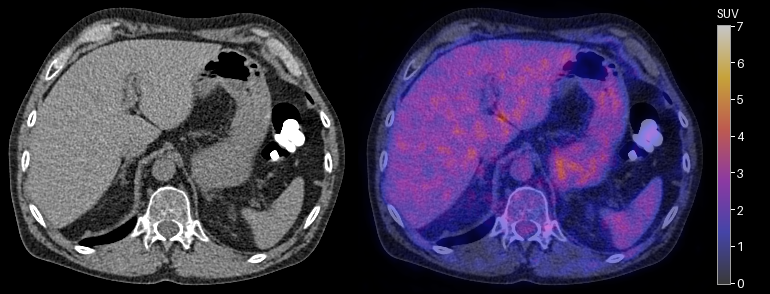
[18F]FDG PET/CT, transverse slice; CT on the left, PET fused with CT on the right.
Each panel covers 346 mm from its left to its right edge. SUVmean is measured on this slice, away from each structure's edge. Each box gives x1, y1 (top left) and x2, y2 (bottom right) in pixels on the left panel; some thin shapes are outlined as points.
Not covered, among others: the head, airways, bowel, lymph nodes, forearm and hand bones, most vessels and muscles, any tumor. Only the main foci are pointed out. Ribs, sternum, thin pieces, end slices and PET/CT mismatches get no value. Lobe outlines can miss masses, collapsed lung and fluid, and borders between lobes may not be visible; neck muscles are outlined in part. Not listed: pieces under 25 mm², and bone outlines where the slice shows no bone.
Lower chest and upper abdomen.
Anatomy and uptake:
Left adrenal gland: x1=203 y1=190 x2=213 y2=200
Right adrenal gland: x1=117 y1=159 x2=130 y2=183
Left kidney: x1=228 y1=207 x2=235 y2=220
Liver: x1=28 y1=39 x2=219 y2=228; SUVmean 2.5
Right lower lobe: outline 130,222 133,224 132,228 122,237 104,243 83,243 83,241 89,239 98,239 115,233
Spleen: x1=242 y1=176 x2=304 y2=248; SUVmean 2.2
Stomach: x1=191 y1=48 x2=270 y2=188; SUVmean 2.3; in or next to it: peak SUV 4.3 in this picture
Aorta: x1=151 y1=158 x2=175 y2=180; SUVmean 2.2
Inferior vena cava: x1=120 y1=139 x2=145 y2=158; SUVmean 2.1
Portal and splenic vein: x1=123 y1=81 x2=136 y2=109
Left deep back muscles: x1=173 y1=246 x2=244 y2=274; SUVmean 1.1
Right deep back muscles: x1=96 y1=241 x2=161 y2=271; SUVmean 0.8
Vertebra: x1=143 y1=187 x2=192 y2=248; SUVmean 1.9
Right ribs: x1=46 y1=59 x2=61 y2=78 and x1=28 y1=110 x2=35 y2=124 and x1=22 y1=150 x2=28 y2=169 and x1=29 y1=204 x2=44 y2=225 and x1=132 y1=218 x2=145 y2=235 and x1=74 y1=246 x2=93 y2=252
Left ribs: x1=320 y1=112 x2=329 y2=126 and x1=325 y1=153 x2=332 y2=171 and x1=305 y1=205 x2=319 y2=226 and x1=194 y1=222 x2=209 y2=240 and x1=250 y1=255 x2=266 y2=261